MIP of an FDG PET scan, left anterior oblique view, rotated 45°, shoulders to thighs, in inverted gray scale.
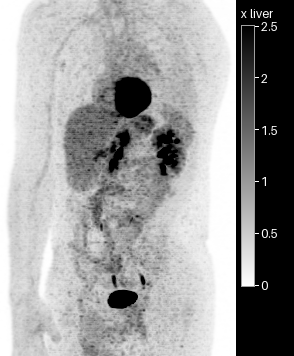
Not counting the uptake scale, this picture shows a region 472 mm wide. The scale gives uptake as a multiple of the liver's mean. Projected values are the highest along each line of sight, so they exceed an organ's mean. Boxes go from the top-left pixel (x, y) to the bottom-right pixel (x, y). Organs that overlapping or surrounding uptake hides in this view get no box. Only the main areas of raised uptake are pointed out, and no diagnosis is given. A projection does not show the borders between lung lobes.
| Structure | Location | Uptake |
|---|---|---|
| heart | (87, 62) to (152, 119) | peak above the display maximum of 2.5 x liver |
| liver | (59, 100) to (131, 199) | around 1.3 on the scale as projected |
| spleen | (155, 101) to (194, 150) | around 1.1 on the scale as projected |
| left kidney | (147, 118) to (188, 184) | peak above the display maximum of 2.5 x liver |
| right kidney | (101, 116) to (136, 181) | peak above the display maximum of 2.5 x liver |
| bladder | (105, 285) to (138, 309) | peak above the display maximum of 2.5 x liver |
Further increased uptake at (111, 275) to (117, 287) and (140, 275) to (145, 285) (highest among them: peak above the display maximum of 2.5 x liver) lies outside the named organs, though on this projection it may overlap them. There is also increased uptake at (92, 149) to (107, 159) on this projection (peak above the display maximum of 2.5 x liver).